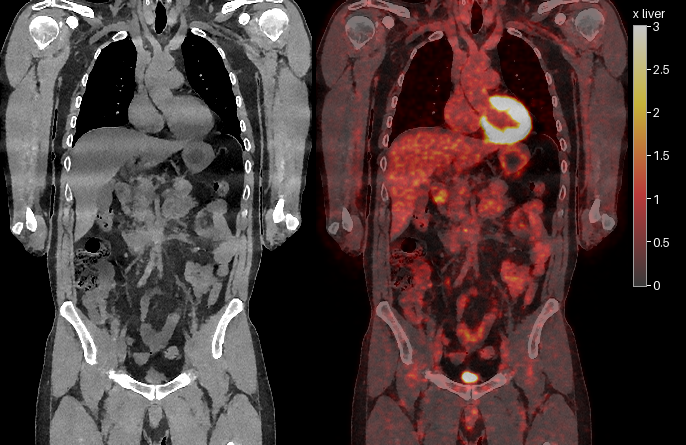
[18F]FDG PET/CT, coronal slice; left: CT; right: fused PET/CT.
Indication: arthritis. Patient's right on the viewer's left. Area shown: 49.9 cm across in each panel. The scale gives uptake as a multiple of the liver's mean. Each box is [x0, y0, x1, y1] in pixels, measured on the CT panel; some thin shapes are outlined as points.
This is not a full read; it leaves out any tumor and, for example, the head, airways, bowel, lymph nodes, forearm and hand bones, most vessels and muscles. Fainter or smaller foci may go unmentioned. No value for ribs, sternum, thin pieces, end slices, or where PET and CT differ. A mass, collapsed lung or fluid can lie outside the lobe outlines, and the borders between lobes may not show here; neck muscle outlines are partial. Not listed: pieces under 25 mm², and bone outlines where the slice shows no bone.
The plane lies in the middle of the trunk.
| Structure | Location | Uptake |
|---|---|---|
| urinary bladder | [145, 369, 164, 381] | peak over 3 x liver, where the scale ends |
| gallbladder | [96, 180, 112, 210] | mean uptake 0.6 times the liver's |
| liver | outline 100,127 126,127 142,134 160,137 161,139 186,141 186,143 156,164 142,166 139,153 133,155 132,159 124,160 111,178 99,187 95,196 95,213 92,224 82,235 75,239 77,205 75,190 77,186 74,183 72,170 74,171 74,167 75,169 76,167 79,171 82,169 86,171 86,166 88,170 92,169 95,172 96,169 98,171 105,167 106,169 107,164 111,166 112,162 114,164 117,159 115,153 111,151 108,154 109,149 103,149 100,152 101,155 97,153 98,150 95,151 96,155 94,151 90,155 91,152 88,150 87,155 74,153 73,149 77,140 87,132 | mean uptake on this slice 1.0 times the whole liver's mean |
| left lower lobe | [238, 139, 242, 143] | - |
| right lower lobe | [72, 135, 78, 143] | - |
| right middle lobe | [75, 91, 132, 134] | mean uptake 0.2 times the liver's |
| left upper lobe | [182, 34, 239, 138] | mean uptake 0.2 times the liver's |
| right upper lobe | [85, 37, 135, 93] | mean uptake 0.2 times the liver's |
| pancreas | [133, 180, 153, 219] and [168, 176, 191, 195] and [122, 204, 129, 213] | mean uptake 0.7 times the liver's |
| stomach | [182, 139, 213, 171] | mean uptake 0.8 times the liver's |
| left thyroid lobe | [168, 4, 177, 25] | - |
| right thyroid lobe | [143, 1, 154, 23] | mean uptake 0.9 times the liver's |
| myocardium | outline 176,95 195,95 205,102 213,119 212,128 208,133 201,136 178,136 171,133 166,116 174,128 183,134 196,134 206,126 206,116 202,107 196,101 178,100 175,98 | over 3 x liver, where the scale ends |
| right atrium | [129, 91, 162, 131] | mean uptake 0.9 times the liver's |
| left ventricle | [164, 97, 205, 133] | mean uptake 2.1 times the liver's |
| aorta | [145, 54, 173, 108] and [154, 239, 160, 250] | mean uptake 0.8 times the liver's |
| left common iliac artery | [157, 257, 161, 273] | - |
| left iliac artery | [183, 332, 189, 339] | - |
| right common iliac artery | outline 151,256 154,256 154,265 144,283 136,286 143,275 | - |
| right iliac artery | [118, 329, 125, 343] | - |
| left external iliac or femoral vein | [183, 341, 190, 363] | - |
| right external iliac vein | [118, 341, 126, 361] | mean uptake 0.9 times the liver's |
| portal and splenic vein | [142, 179, 168, 191] and [129, 160, 132, 163] | - |
| pulmonary artery | [165, 70, 182, 86] | mean uptake 0.8 times the liver's |
| left gluteus medius | [228, 317, 252, 373] | mean uptake 0.3 times the liver's |
| right gluteus medius | [51, 331, 67, 383] | mean uptake 0.2 times the liver's |
| left gluteus minimus | [223, 321, 235, 355] and [232, 362, 237, 376] | mean uptake 0.2 times the liver's |
| right gluteus minimus | [65, 322, 79, 365] | mean uptake 0.2 times the liver's |
| left iliopsoas | [186, 305, 226, 408] | mean uptake 0.3 times the liver's |
| right iliopsoas | [80, 314, 117, 366] and [82, 385, 102, 409] | mean uptake 0.2 times the liver's |
| left ilium | outline 234,299 242,302 242,309 233,315 224,327 221,353 215,358 212,353 213,337 222,315 229,306 230,301 | mean uptake 0.4 times the liver's |
| left pubic bone | [155, 374, 188, 399] | mean uptake 0.6 times the liver's |
| right ilium | outline 65,301 70,301 76,315 92,340 94,347 93,363 88,363 85,359 77,330 61,314 60,309 | mean uptake 0.3 times the liver's |
| right pubic bone | [114, 375, 153, 399] | mean uptake 0.5 times the liver's |
| left clavicle | [222, 0, 261, 11] | mean uptake 0.3 times the liver's |
| right clavicle | [51, 0, 93, 15] | mean uptake 0.3 times the liver's |
| left femur | [227, 441, 234, 444] | - |
| left humerus | [258, 5, 287, 40] and [273, 195, 284, 220] | mean uptake 0.1 times the liver's |
| right humerus | [29, 12, 59, 50] and [25, 205, 36, 230] | mean uptake 0.1 times the liver's |
| left scapula | [239, 11, 249, 23] and [268, 0, 281, 4] | mean uptake 0.4 times the liver's |
| right scapula | [32, 0, 50, 10] and [66, 12, 76, 26] and [58, 22, 60, 25] | mean uptake 0.4 times the liver's |
| right ribs | [112, 30, 126, 40] and [94, 49, 99, 58] and [82, 74, 87, 85] and [76, 96, 81, 106] and [70, 116, 75, 126] and [66, 134, 71, 145] and [63, 156, 69, 170] and [65, 184, 71, 200] | - |
| left ribs | [191, 27, 204, 36] and [218, 47, 224, 56] and [229, 72, 234, 83] and [235, 96, 240, 105] and [240, 120, 245, 130] and [244, 137, 249, 150] and [244, 160, 250, 171] and [243, 186, 248, 199] | - |